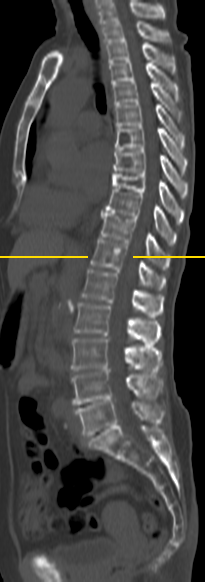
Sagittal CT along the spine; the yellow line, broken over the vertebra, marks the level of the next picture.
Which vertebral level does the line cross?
The line runs through the body of T12.
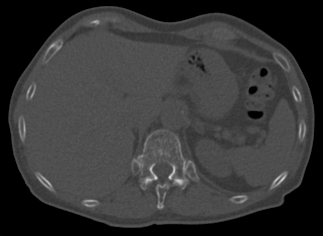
CT, axial slice, bone window.
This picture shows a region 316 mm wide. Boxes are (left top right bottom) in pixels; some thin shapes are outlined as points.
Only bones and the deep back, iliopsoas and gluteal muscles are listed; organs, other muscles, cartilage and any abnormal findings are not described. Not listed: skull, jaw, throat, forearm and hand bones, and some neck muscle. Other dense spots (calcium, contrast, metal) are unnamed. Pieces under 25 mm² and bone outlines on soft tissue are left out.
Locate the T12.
At (139 130 188 189).
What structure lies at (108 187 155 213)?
Right paraspinal muscles.
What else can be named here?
Right rib 7: (43 39 62 61)
Right rib 9: (19 116 25 140)
Right rib 12: (132 159 138 169)
Left rib 9: (299 119 305 140)
Part of T11: (156 184 168 207)
Left rib 7: (273 53 288 70)
Right rib 8: (26 82 34 98)
Left rib 11: (231 194 247 203)
Left rib 8: (293 85 301 100)
Right rib 10: (35 171 53 190)
Left paraspinal muscles: (166 187 228 213)
Left rib 12: (185 162 198 179)
Right rib 11: (82 199 98 206)
Left rib 10: (269 171 287 189)